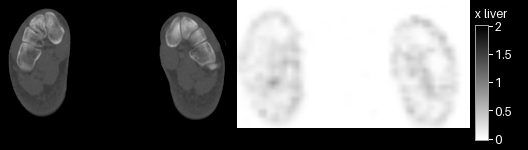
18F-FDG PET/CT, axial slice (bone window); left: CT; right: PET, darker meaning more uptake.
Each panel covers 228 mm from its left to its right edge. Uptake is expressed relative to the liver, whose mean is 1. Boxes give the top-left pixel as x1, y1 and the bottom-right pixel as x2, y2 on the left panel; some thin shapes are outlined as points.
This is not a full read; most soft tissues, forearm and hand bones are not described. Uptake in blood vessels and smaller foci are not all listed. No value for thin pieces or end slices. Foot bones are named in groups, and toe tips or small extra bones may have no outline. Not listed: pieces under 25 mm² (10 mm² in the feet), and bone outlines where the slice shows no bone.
The slice passes through the ankles or feet.
| Structure | Location | Uptake |
|---|---|---|
| left tarsal bones | x1=165 y1=16 x2=216 y2=70 | about 0.1 x liver |
| right tarsal bones | x1=17 y1=11 x2=63 y2=70 | about 0.1 x liver |